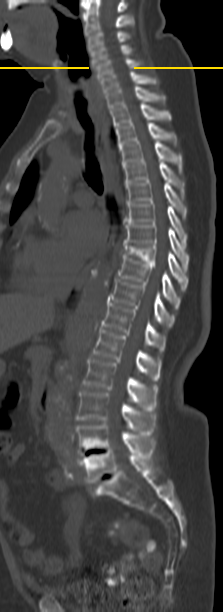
Sagittal CT along the spine; the yellow line, broken over the vertebra, marks the level of the next picture.
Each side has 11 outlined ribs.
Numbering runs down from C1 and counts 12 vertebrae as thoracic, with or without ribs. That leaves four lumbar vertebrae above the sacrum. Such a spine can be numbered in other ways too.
The slice is at C5.
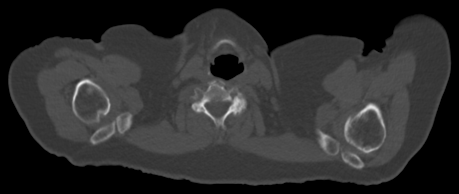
Axial CT, bone window.
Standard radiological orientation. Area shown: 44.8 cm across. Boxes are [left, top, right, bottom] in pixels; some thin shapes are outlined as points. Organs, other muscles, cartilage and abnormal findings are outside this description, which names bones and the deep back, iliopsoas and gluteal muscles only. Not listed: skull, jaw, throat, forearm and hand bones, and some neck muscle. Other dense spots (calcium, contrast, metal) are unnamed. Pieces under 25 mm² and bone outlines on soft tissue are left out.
Labeled structures:
- C5 vertebra: outline 219,80 223,81 225,90 237,87 241,97 235,98 235,106 244,104 240,113 232,111 224,118 224,129 216,126 203,111 192,108 192,104 204,96 198,91 197,97 192,97 196,87 204,92 208,83
- Part of C6: [235, 98, 244, 105]
- Left clavicle: [317, 132, 339, 154]
- Right clavicle: [116, 113, 132, 132]
- Left humerus: [344, 103, 385, 153]
- Right humerus: [72, 78, 110, 124]
- Left scapula: [341, 148, 363, 168]
- Right scapula: [90, 119, 116, 143]
- Left deep back muscles (part): [227, 120, 246, 139]
- Right deep back muscles (part): [187, 118, 209, 137]